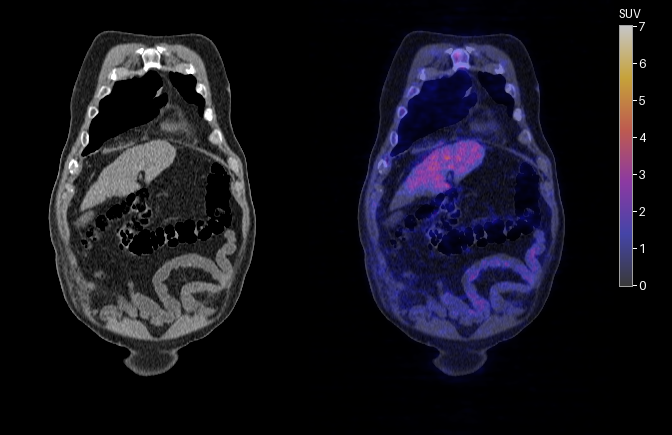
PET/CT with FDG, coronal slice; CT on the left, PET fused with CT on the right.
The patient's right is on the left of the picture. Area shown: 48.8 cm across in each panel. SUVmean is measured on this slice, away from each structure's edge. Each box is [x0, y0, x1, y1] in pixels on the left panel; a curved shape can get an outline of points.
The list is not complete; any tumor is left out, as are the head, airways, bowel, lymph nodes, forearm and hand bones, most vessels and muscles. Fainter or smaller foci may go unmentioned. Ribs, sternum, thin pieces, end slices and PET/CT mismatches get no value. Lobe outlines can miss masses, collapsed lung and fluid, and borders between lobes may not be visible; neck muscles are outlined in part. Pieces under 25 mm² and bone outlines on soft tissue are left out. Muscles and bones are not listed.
The plane lies in the front part of the trunk.
Anatomy and uptake:
- Gallbladder: [84, 210, 93, 220]
- Liver: [81, 141, 175, 209]; SUVmean 2.2
- Left upper lobe: [170, 73, 203, 111]; SUVmean 0.4, well below the liver